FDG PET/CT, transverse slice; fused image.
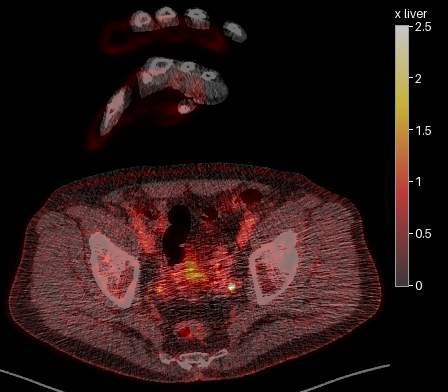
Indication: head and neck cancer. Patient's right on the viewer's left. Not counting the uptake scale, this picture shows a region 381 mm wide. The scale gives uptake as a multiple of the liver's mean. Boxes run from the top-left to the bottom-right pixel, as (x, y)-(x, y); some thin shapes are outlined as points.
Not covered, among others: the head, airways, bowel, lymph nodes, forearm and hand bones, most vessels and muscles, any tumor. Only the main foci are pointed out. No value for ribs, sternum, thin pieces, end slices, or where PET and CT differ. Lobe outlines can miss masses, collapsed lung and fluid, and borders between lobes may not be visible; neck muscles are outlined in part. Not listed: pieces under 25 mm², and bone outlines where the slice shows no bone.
Pelvis.
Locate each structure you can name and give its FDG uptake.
Outlined structures:
- Left external iliac or femoral artery: (245, 213)-(259, 224)
- Right external iliac or femoral artery: (132, 219)-(144, 234)
- Left external iliac or femoral vein: (237, 224)-(250, 244)
- Right external iliac or femoral vein: (141, 233)-(154, 252)
- Left gluteus maximus: outline (354, 284) (355, 301) (347, 314) (338, 320) (318, 331) (283, 341) (247, 363) (232, 360) (232, 353) (266, 325) (279, 319) (307, 318) (312, 308) (323, 299); mean uptake 0.3 times the liver's
- Right gluteus maximus: outline (37, 295) (46, 296) (98, 324) (131, 336) (144, 345) (159, 366) (148, 368) (116, 352) (58, 331) (40, 314); mean uptake 0.3 times the liver's
- Left gluteus medius: (283, 224)-(355, 311); mean uptake 0.3 times the liver's
- Right gluteus medius: (34, 231)-(85, 307); mean uptake 0.3 times the liver's
- Left gluteus minimus: outline (314, 228) (318, 230) (315, 264) (298, 294) (286, 298); mean uptake 0.3 times the liver's
- Right gluteus minimus: outline (71, 233) (79, 239) (83, 261) (102, 297) (87, 291) (72, 266) (67, 254) (67, 236); mean uptake 0.3 times the liver's
- Left iliopsoas: (251, 201)-(310, 243); mean uptake 0.3 times the liver's
- Right iliopsoas: (83, 210)-(137, 254); mean uptake 0.3 times the liver's
- Left ilium and acetabulum: (249, 228)-(298, 304); mean uptake 0.4 times the liver's
- Right ilium and acetabulum: (89, 232)-(138, 307); mean uptake 0.5 times the liver's
- Sacrum: (177, 352)-(214, 369) and (159, 354)-(171, 363) and (216, 350)-(227, 357); mean uptake 0.2 times the liver's
Further areas of uptake in the abdomen or pelvis: (229, 283)-(234, 289); peak above 2.5 times the liver's mean, the top of the scale.